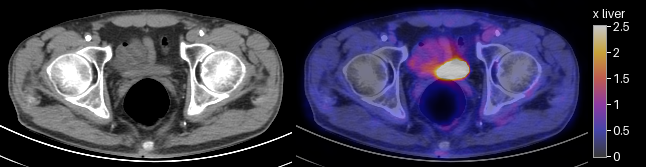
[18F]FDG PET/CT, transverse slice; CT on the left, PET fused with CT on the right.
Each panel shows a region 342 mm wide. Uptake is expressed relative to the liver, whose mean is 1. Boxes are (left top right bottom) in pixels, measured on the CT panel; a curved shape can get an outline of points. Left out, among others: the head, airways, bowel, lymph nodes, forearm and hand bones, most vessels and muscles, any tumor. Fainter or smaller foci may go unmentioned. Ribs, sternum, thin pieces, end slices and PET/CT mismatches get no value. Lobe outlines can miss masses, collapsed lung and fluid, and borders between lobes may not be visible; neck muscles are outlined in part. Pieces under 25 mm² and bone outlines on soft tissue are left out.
The slice passes through the pelvis.
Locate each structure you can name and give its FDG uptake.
The urinary bladder is at (121 59 169 74), peak over 2.5 x liver, where the scale ends. Left external iliac or femoral artery at (198 28 206 35). The right external iliac or femoral artery is at (85 35 90 40). Left external iliac or femoral vein at (186 30 198 41). The right external iliac or femoral vein is at (91 35 100 44). Left gluteus maximus (168 103 269 145): mean uptake 0.4 times the liver's. The right gluteus maximus is at (25 104 126 144), mean uptake 0.3 times the liver's. Right gluteus medius (13 53 31 95): mean uptake 0.4 times the liver's. The left gluteus minimus is at (251 51 257 77). Right gluteus minimus: (29 63 40 89). The left iliopsoas is at (204 27 237 46), mean uptake 0.5 times the liver's. Right iliopsoas, (53 30 83 47), mean uptake 0.3 times the liver's. The left hip bone around the acetabulum is at (180 43 227 115), mean uptake 0.4 times the liver's. Right hip bone around the acetabulum (66 46 111 118): mean uptake 0.3 times the liver's. Coccyx or lowest sacrum at (143 142 152 148). Left femur (201 50 245 93): mean uptake 0.2 times the liver's. Right femur, (47 53 91 98), mean uptake 0.1 times the liver's.
Increased uptake in or close to the urinary bladder lies at (139 58 172 79); peak over 2.5 x liver, where the scale ends.